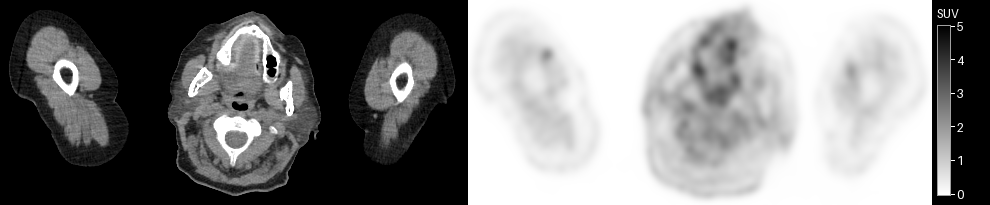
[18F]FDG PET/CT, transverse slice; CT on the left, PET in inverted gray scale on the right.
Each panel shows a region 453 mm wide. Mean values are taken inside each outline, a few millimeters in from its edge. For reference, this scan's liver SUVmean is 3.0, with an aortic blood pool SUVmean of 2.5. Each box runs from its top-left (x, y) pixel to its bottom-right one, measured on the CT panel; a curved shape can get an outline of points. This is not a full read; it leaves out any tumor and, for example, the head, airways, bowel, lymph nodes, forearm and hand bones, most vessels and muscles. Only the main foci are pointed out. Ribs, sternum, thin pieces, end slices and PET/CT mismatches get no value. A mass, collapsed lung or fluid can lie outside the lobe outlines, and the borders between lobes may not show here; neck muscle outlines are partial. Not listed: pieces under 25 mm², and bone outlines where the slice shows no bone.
Level of the upper cervical spine.
On this slice:
Left humerus: (391, 61) to (413, 100); mean SUV 0.5
Right humerus: (54, 59) to (77, 94); mean SUV 0.5
Cervical vertebrae (parts of two levels): (214, 117) to (222, 127) and outline (235, 117) (249, 123) (253, 134) (249, 137) (244, 130) (235, 129) (224, 133) (222, 140) (226, 146) (242, 149) (232, 164) (216, 128) (220, 121) and (251, 119) to (260, 135) and (269, 127) to (276, 133)